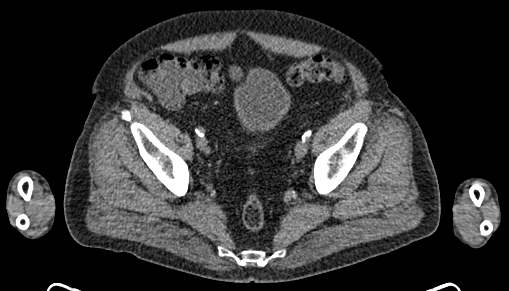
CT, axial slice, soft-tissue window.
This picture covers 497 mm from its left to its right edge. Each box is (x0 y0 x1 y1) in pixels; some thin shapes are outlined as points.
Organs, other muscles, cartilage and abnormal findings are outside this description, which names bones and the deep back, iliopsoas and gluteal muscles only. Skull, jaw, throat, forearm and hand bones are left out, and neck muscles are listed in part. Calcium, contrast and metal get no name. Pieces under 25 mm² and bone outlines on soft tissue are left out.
The slice passes through the pelvis.
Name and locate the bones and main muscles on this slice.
[{"structure": "left ilium", "location": "(314 122 367 194)"}, {"structure": "right ilium", "location": "(131 122 188 195) and (123 112 130 120)"}, {"structure": "sacrum", "location": "(218 247 285 266)"}, {"structure": "left gluteus maximus", "location": "outline 408,202 417,209 417,220 408,228 343,246 303,265 288,262 289,253 320,230 343,222 379,218"}, {"structure": "right gluteus maximus", "location": "outline 94,195 102,196 114,209 127,215 165,222 197,233 213,247 216,263 203,265 150,243 97,231 87,221"}, {"structure": "left gluteus medius", "location": "(337 124 411 217)"}, {"structure": "right gluteus medius", "location": "(92 130 145 209) and (155 207 168 214)"}, {"structure": "left gluteus minimus", "location": "outline 378,122 385,122 390,128 376,163 354,188 346,191 343,189 346,179 358,165 369,132"}, {"structure": "right gluteus minimus", "location": "outline 115,122 125,127 137,155 156,176 162,192 146,188 124,165 112,129"}, {"structure": "left iliopsoas", "location": "(312 102 368 151)"}, {"structure": "right iliopsoas", "location": "(132 107 190 157)"}]